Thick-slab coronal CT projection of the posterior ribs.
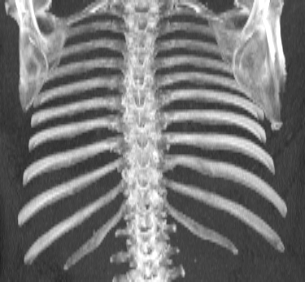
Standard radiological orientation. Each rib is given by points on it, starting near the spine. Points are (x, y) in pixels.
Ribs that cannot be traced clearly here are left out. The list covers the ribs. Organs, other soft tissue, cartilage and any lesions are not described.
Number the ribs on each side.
Right 1st rib: (115, 2) (94, 4)
Right 2nd rib: (113, 11) (71, 20)
Right 3rd rib: (112, 26) (91, 26) (70, 34)
Right 4th rib: (111, 43) (90, 45) (69, 50)
Right 5th rib: (110, 62) (89, 64) (68, 69)
Right 6th rib: (109, 81) (89, 84) (68, 90)
Right 7th rib: (110, 103) (89, 104) (69, 110)
Right 8th rib: (112, 123) (91, 124) (71, 130)
Right 9th rib: (114, 144) (93, 149) (73, 157)
Right 10th rib: (114, 165) (93, 176) (72, 186)
Right 11th rib: (114, 192) (94, 205) (75, 219)
Right 12th rib: (116, 218) (97, 237) (78, 254)
Left 1st rib: (173, 2) (194, 3)
Left 2nd rib: (172, 11) (192, 12) (214, 15)
Left 3rd rib: (170, 26) (191, 26) (211, 34)
Left 4th rib: (169, 44) (190, 44) (211, 47)
Left 5th rib: (168, 62) (189, 59) (210, 63)
Left 6th rib: (168, 78) (189, 76) (209, 79)
Left 7th rib: (168, 97) (189, 94) (210, 95)
Left 8th rib: (170, 117) (190, 115) (211, 117)
Left 9th rib: (171, 138) (193, 138) (213, 140)
Left 10th rib: (173, 160) (194, 163) (214, 168)
Left 11th rib: (172, 185) (193, 191) (215, 200)
Left 12th rib: (174, 213) (196, 228) (218, 238)